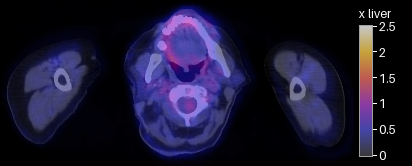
18F-FDG PET/CT, axial view; fused image.
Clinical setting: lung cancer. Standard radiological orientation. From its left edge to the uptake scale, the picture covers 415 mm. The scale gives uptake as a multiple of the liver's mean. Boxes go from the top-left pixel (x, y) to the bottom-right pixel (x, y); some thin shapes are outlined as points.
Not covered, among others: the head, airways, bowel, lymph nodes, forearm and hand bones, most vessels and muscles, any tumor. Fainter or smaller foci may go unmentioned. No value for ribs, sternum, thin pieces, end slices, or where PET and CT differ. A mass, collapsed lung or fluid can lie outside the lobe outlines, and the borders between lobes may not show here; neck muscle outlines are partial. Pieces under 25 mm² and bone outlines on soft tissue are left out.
Level of the upper cervical spine.
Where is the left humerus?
At (290, 76) to (304, 99).
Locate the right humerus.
At (54, 67) to (70, 90).
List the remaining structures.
Cervical vertebrae (parts of two levels): (176, 85) to (206, 125) and (169, 86) to (179, 101)